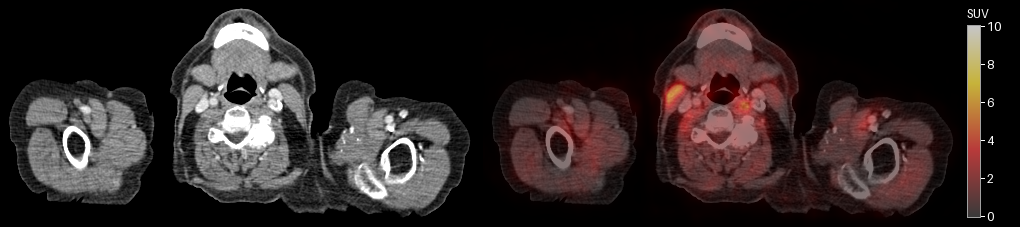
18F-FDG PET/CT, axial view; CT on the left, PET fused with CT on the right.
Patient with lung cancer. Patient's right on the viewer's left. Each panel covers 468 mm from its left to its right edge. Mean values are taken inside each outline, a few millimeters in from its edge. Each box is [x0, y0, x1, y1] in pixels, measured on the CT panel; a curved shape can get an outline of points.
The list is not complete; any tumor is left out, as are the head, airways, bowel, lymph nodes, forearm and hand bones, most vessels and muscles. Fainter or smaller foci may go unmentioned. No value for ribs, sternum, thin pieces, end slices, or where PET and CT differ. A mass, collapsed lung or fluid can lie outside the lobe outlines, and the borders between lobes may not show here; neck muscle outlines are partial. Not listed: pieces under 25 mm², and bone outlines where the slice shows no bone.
Level of the middle cervical spine.
| Structure | Location | Uptake |
|---|---|---|
| left humerus | [380, 138, 416, 184] | SUVmean 0.3 |
| right humerus | [63, 126, 90, 170] | SUVmean 0.7 |
| left scapula | [356, 166, 386, 198] | SUVmean 0.3 |
| cervical vertebrae (parts of two levels) | [225, 106, 248, 127] and [260, 115, 270, 122] and outline 261,123 266,124 271,133 255,145 244,143 236,148 224,139 213,142 208,137 209,130 213,128 230,142 238,144 and [266, 132, 273, 142] | SUVmean 1.3 |
Focal uptake at the level of the middle of the neck, far right of the midline, at [181, 80, 203, 109]: peak SUV 5.7 in this picture. Focal uptake at the level of the middle of the neck, left of the midline, next to the spine, at [251, 93, 270, 115]: peak SUV 4.8 in this picture. Focal uptake at the level of the middle of the neck, right of the midline, beside the spine, at [197, 103, 220, 133]: peak SUV 3.8 in this picture. Focal uptake in the left arm or shoulder, at [377, 116, 387, 128]: peak SUV 3.1 in this picture. There is a focus of increased uptake at the level of the middle of the neck, right of the midline, in front of the spine (peak SUV 2.9 in this picture), at [221, 89, 227, 97].